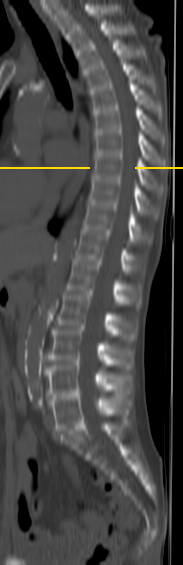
Sagittal CT along the spine; the yellow line, broken over the vertebra, marks the level of the next picture.
The slice is at T9.
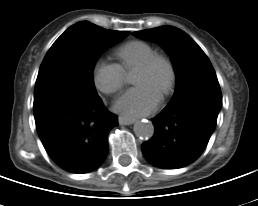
CT, axial slice, soft-tissue window.
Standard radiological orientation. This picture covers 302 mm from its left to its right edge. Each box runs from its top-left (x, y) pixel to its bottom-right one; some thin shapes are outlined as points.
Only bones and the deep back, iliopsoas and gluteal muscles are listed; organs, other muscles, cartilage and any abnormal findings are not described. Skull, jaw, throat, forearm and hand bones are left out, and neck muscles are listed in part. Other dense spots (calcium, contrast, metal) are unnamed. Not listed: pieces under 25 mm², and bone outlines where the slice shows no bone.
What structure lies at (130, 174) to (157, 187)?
Left deep back muscles.
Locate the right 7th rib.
At (29, 116) to (34, 132).
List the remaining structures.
Left 8th rib: (204, 135) to (214, 154)
Right 4th rib: (46, 29) to (63, 48)
Right 9th rib: (70, 174) to (91, 179)
Part of T8: (124, 185) to (127, 190)
Left 6th rib: (223, 97) to (227, 108)
Right 5th rib: (31, 69) to (37, 85)
Left 4th rib: (194, 38) to (207, 54)
Left 9th rib: (161, 168) to (186, 174)
T9 vertebra: (101, 130) to (150, 179)
Sternum: (115, 20) to (142, 29)
Right scapula: (22, 152) to (33, 158)
Right deep back muscles: (97, 175) to (122, 188)
Left 5th rib: (217, 73) to (222, 85)
Right 8th rib: (38, 141) to (49, 163)
Left 7th rib: (217, 113) to (222, 126)
Right 6th rib: (28, 96) to (32, 109)